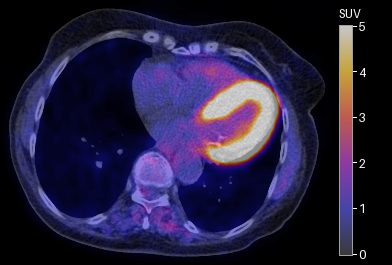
FDG PET/CT, transverse slice; PET fused with CT.
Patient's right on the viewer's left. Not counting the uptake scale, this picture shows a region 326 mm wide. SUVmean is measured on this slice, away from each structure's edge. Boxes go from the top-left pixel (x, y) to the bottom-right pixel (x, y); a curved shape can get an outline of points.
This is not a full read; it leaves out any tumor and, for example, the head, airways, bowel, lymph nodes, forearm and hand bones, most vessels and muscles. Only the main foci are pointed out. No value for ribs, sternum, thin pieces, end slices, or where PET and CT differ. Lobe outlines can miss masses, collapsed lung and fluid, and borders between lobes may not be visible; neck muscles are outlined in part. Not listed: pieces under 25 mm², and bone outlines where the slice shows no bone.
The slice passes through the chest.
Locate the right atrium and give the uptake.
At (134, 65) to (188, 120); SUVmean 0.9.
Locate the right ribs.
At (51, 57) to (68, 82) and (35, 97) to (43, 119) and (29, 132) to (34, 154) and (38, 186) to (60, 214) and (86, 214) to (105, 224).
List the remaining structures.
Right lower lobe: (35, 111) to (153, 216); SUVmean 0.4
Aorta: (174, 148) to (202, 184); SUVmean 1.2
Left ventricle: (195, 91) to (265, 150); SUVmean 3.3
Right middle lobe: (43, 38) to (150, 114); SUVmean 0.3
Sternum: (169, 42) to (192, 54)
Left deep back muscles: (152, 209) to (185, 239); SUVmean 1.6
Right ventricle: (177, 61) to (253, 105); SUVmean 1.6
Right deep back muscles: (104, 205) to (142, 233); SUVmean 1.1
Left atrium: (155, 117) to (207, 147); SUVmean 1.3
Left ribs: (234, 49) to (270, 77) and (283, 108) to (288, 128) and (280, 140) to (287, 162) and (269, 175) to (277, 196) and (226, 218) to (253, 236) and (184, 222) to (197, 233)
Left upper lobe: outline (279, 106) (282, 118) (279, 157) (274, 160) (257, 156) (255, 154) (262, 148) (274, 128)
Left lower lobe: (178, 155) to (276, 230); SUVmean 0.5
Vertebrae (parts of three levels): (134, 152) to (171, 177) and (134, 186) to (142, 194) and (132, 195) to (168, 213) and (143, 218) to (148, 228)
Myocardium: outline (246, 83) (256, 83) (270, 92) (273, 98) (270, 127) (247, 153) (231, 159) (218, 159) (209, 154) (208, 149) (227, 151) (239, 148) (254, 136) (265, 119) (265, 97) (259, 91) (244, 91) (214, 107) (196, 113) (192, 109) (204, 98) (229, 86); above SUV 5, the top of the scale